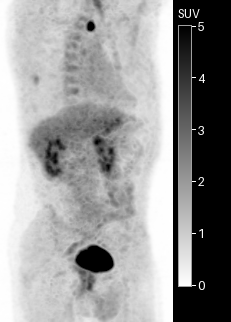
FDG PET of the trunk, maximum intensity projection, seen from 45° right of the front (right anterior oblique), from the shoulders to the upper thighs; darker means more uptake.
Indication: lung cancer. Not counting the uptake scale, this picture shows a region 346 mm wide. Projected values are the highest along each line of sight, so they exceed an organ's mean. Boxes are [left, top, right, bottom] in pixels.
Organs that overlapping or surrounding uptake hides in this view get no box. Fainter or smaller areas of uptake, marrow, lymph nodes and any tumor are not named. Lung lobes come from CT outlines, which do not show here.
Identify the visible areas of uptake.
From top to bottom:
- Liver: [27, 102, 135, 187]; projected value about SUV 2.6
- Left kidney: [87, 131, 124, 184]; peak above SUV 5, the top of the scale
- Right kidney: [39, 135, 76, 192]; peak SUV 4.9 in this picture
- Urinary bladder: [72, 245, 117, 276]; peak above SUV 5, the top of the scale
A focus of increased uptake lies in the left lung field, in or next to the left upper lobe, at [85, 20, 95, 31]; peak above SUV 5, the top of the scale. There is a focus of increased uptake in the lower neck, right of the midline (peak SUV 3.4 in this picture), at [92, 0, 102, 9].